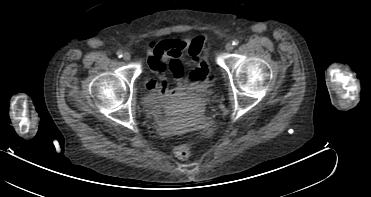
CT, axial slice, soft-tissue window.
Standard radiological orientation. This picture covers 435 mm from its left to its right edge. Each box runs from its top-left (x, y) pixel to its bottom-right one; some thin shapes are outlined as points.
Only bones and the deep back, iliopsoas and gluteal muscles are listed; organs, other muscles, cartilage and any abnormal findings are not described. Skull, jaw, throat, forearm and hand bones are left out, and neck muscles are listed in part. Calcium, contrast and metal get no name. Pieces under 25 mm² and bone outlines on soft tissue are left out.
Pelvis.
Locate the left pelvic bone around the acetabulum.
Outline (224, 54) (243, 56) (237, 80) (246, 88) (264, 91) (264, 95) (255, 105) (235, 119) (232, 116) (235, 100) (229, 75) (218, 63) (218, 59).
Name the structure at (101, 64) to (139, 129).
Right pelvic bone around the acetabulum.
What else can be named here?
Right gluteus maximus: outline (67, 117) (80, 121) (112, 142) (160, 155) (170, 164) (171, 170) (163, 172) (141, 168) (89, 150) (70, 128)
Right gluteus medius: (59, 76) to (77, 114)
Left femur: (236, 57) to (272, 93)
Left gluteus minimus: (276, 54) to (286, 86)
Left iliopsoas muscle: (238, 37) to (262, 54)
Right iliopsoas muscle: (94, 52) to (115, 67)
Left gluteus medius: (284, 58) to (299, 98)
Coccyx or lowest sacrum: (179, 164) to (197, 171)
Right femur: (88, 72) to (125, 108)
Right gluteus minimus: (71, 85) to (87, 107)
Left gluteus maximus: outline (299, 90) (302, 93) (299, 107) (281, 132) (231, 159) (217, 164) (210, 163) (218, 146) (270, 120) (287, 99)